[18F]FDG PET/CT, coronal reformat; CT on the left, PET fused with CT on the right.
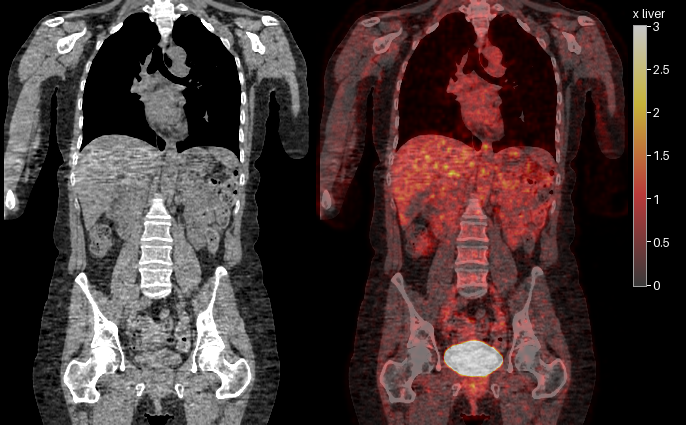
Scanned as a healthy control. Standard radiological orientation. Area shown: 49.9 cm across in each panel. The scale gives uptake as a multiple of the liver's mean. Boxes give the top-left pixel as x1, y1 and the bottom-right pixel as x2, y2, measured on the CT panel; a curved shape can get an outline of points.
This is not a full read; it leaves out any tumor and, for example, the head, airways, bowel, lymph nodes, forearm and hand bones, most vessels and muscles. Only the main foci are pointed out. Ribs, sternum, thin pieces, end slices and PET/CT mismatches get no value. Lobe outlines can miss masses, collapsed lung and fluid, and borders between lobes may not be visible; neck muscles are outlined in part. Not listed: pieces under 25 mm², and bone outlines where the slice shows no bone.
The plane lies in the middle of the trunk.
[{"structure": "left adrenal gland", "location": "x1=178 y1=182 x2=179 y2=190"}, {"structure": "urinary bladder", "location": "x1=136 y1=353 x2=179 y2=364", "uptake": "peak above 3 times the liver's mean, the top of the scale"}, {"structure": "liver", "location": "x1=76 y1=136 x2=157 y2=231", "uptake": "mean uptake on this slice 1.0 times the whole liver's mean"}, {"structure": "left lower lobe", "location": "x1=177 y1=81 x2=239 y2=159", "uptake": "mean uptake 0.2 times the liver's"}, {"structure": "right lower lobe", "location": "x1=80 y1=88 x2=154 y2=148", "uptake": "mean uptake 0.2 times the liver's"}, {"structure": "right middle lobe", "location": "x1=108 y1=86 x2=140 y2=112", "uptake": "mean uptake 0.3 times the liver's"}, {"structure": "left upper lobe", "location": "x1=173 y1=18 x2=237 y2=103", "uptake": "mean uptake 0.2 times the liver's"}, {"structure": "right upper lobe", "location": "x1=84 y1=15 x2=159 y2=90", "uptake": "mean uptake 0.2 times the liver's"}, {"structure": "pancreas", "location": "x1=182 y1=173 x2=196 y2=187 and x1=199 y1=173 x2=204 y2=178", "uptake": "mean uptake 1.1 times the liver's"}, {"structure": "spleen", "location": "x1=208 y1=148 x2=237 y2=169", "uptake": "mean uptake 0.6 times the liver's"}, {"structure": "stomach", "location": "x1=180 y1=148 x2=209 y2=172", "uptake": "mean uptake 0.7 times the liver's"}, {"structure": "myocardium", "location": "x1=178 y1=125 x2=187 y2=132"}, {"structure": "left atrium", "location": "x1=145 y1=89 x2=176 y2=122", "uptake": "mean uptake 0.9 times the liver's"}, {"structure": "aorta", "location": "x1=161 y1=142 x2=177 y2=195 and x1=169 y1=48 x2=185 y2=65", "uptake": "mean uptake 1.0 times the liver's"}, {"structure": "left iliac vein", "location": "x1=174 y1=287 x2=184 y2=307"}, {"structure": "right iliac vein", "location": "outline 136,284 138,287 138,294 135,297 132,307 126,316 124,312 126,311 127,302 129,301 131,292"}, {"structure": "inferior vena cava", "location": "x1=135 y1=164 x2=148 y2=209 and x1=146 y1=145 x2=151 y2=151", "uptake": "mean uptake 0.8 times the liver's"}, {"structure": "pulmonary artery", "location": "x1=135 y1=78 x2=157 y2=88 and x1=172 y1=66 x2=187 y2=75", "uptake": "mean uptake 0.8 times the liver's"}, {"structure": "left gluteus maximus", "location": "x1=226 y1=403 x2=242 y2=424", "uptake": "mean uptake 0.2 times the liver's"}, {"structure": "right gluteus maximus", "location": "x1=74 y1=415 x2=82 y2=424"}, {"structure": "left gluteus medius", "location": "x1=216 y1=277 x2=248 y2=355", "uptake": "mean uptake 0.3 times the liver's"}, {"structure": "right gluteus medius", "location": "x1=63 y1=287 x2=86 y2=361", "uptake": "mean uptake 0.3 times the liver's"}, {"structure": "left gluteus minimus", "location": "outline 214,312 217,314 218,320 229,340 229,345 234,353 232,355 227,351 221,340 218,328 214,324"}, {"structure": "right gluteus minimus", "location": "outline 88,311 92,312 95,329 85,354 78,360 74,360 75,356 82,351", "uptake": "mean uptake 0.3 times the liver's"}, {"structure": "left iliopsoas", "location": "x1=172 y1=224 x2=210 y2=311", "uptake": "mean uptake 0.3 times the liver's"}, {"structure": "right iliopsoas", "location": "outline 133,224 137,224 139,232 135,277 128,295 121,305 119,317 113,321 98,307 90,286 93,284 96,289 105,295 110,294 112,271 122,250 124,240 129,236", "uptake": "mean uptake 0.3 times the liver's"}, {"structure": "left ilium and acetabulum", "location": "outline 218,267 224,268 226,273 215,290 211,314 223,348 221,351 217,349 205,351 199,356 199,360 198,358 196,359 196,370 192,371 192,358 197,343 197,315 205,310 212,296 214,271", "uptake": "mean uptake 0.4 times the liver's"}, {"structure": "left inferior pubic (ischiopubic) ramus", "location": "x1=174 y1=382 x2=182 y2=398"}, {"structure": "right ilium and acetabulum", "location": "outline 80,273 83,273 86,277 89,291 95,299 99,310 108,321 114,322 117,340 123,356 123,370 121,370 117,359 113,358 109,352 94,351 91,346 96,322 94,321 92,305 82,291 82,287 75,280", "uptake": "mean uptake 0.3 times the liver's"}, {"structure": "right inferior pubic (ischiopubic) ramus", "location": "x1=136 y1=382 x2=143 y2=395"}, {"structure": "sacrum", "location": "x1=143 y1=289 x2=170 y2=298"}, {"structure": "left femur", "location": "x1=198 y1=346 x2=249 y2=399", "uptake": "mean uptake 0.2 times the liver's"}, {"structure": "right femur", "location": "x1=63 y1=347 x2=116 y2=402", "uptake": "mean uptake 0.2 times the liver's"}, {"structure": "right humerus", "location": "x1=5 y1=189 x2=14 y2=209", "uptake": "mean uptake 0.3 times the liver's"}, {"structure": "left scapula", "location": "x1=246 y1=31 x2=264 y2=53 and x1=262 y1=16 x2=275 y2=25", "uptake": "mean uptake 0.4 times the liver's"}, {"structure": "right scapula", "location": "x1=57 y1=29 x2=84 y2=53 and x1=47 y1=18 x2=62 y2=25", "uptake": "mean uptake 0.3 times the liver's"}, {"structure": "vertebrae (parts of 8 levels)", "location": "x1=155 y1=0 x2=168 y2=3 and x1=152 y1=3 x2=173 y2=18 and x1=155 y1=19 x2=172 y2=30 and x1=160 y1=32 x2=168 y2=36 and x1=146 y1=199 x2=170 y2=217 and x1=141 y1=221 x2=171 y2=241 and x1=139 y1=245 x2=171 y2=264 and x1=139 y1=268 x2=170 y2=286", "uptake": "mean uptake 0.7 times the liver's"}, {"structure": "right ribs", "location": "x1=144 y1=6 x2=150 y2=12 and x1=110 y1=22 x2=121 y2=33 and x1=96 y1=41 x2=102 y2=49 and x1=86 y1=62 x2=90 y2=71 and x1=80 y1=81 x2=84 y2=88 and x1=79 y1=98 x2=81 y2=109 and x1=80 y1=116 x2=82 y2=126 and x1=77 y1=136 x2=81 y2=147 and x1=73 y1=152 x2=76 y2=163 and x1=70 y1=173 x2=74 y2=184 and x1=75 y1=199 x2=78 y2=207"}, {"structure": "left ribs", "location": "x1=177 y1=4 x2=185 y2=9 and x1=174 y1=13 x2=178 y2=18 and x1=200 y1=19 x2=213 y2=31 and x1=220 y1=37 x2=229 y2=47 and x1=235 y1=57 x2=239 y2=66 and x1=238 y1=73 x2=242 y2=83 and x1=241 y1=92 x2=243 y2=103 and x1=240 y1=110 x2=243 y2=122 and x1=239 y1=129 x2=242 y2=141 and x1=240 y1=149 x2=243 y2=160 and x1=240 y1=174 x2=243 y2=184 and x1=235 y1=201 x2=238 y2=213"}]
Increased uptake in or close to the urinary bladder lies at x1=128 y1=340 x2=185 y2=376; peak above 3 times the liver's mean, the top of the scale. The bladder's uptake reaches beyond its CT outline.